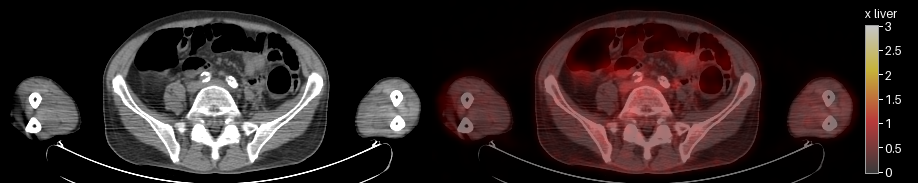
PET/CT with FDG, axial view; CT on the left, PET fused with CT on the right.
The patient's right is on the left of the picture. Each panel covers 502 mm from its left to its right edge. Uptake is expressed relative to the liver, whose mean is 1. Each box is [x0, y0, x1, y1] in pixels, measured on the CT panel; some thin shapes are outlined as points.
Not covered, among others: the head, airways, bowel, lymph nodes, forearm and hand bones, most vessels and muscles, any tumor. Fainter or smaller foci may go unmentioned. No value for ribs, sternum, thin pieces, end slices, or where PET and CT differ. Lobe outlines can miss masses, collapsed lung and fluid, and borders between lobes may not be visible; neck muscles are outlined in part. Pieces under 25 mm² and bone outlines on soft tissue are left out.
The slice passes through the pelvis.
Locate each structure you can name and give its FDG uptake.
The left common iliac artery is at [225, 76, 237, 87]. The right common iliac artery is at [200, 72, 210, 81]. Left common iliac vein: [203, 80, 225, 86]. Right common iliac vein: [187, 81, 199, 93]. Left deep back muscles, [221, 145, 245, 169], mean uptake 0.4 times the liver's. Right deep back muscles, [181, 139, 209, 169], mean uptake 0.4 times the liver's. Left gluteus medius, outline 314,99 317,101 316,108 307,126 276,148 264,150 266,143, mean uptake 0.3 times the liver's. The right gluteus medius is at outline 117,101 148,125 160,140 162,150 137,136 125,125 117,109, mean uptake 0.3 times the liver's. The left iliacus is at outline 300,92 302,93 299,100 281,115 270,120 260,117 262,113 276,108. Left psoas, [243, 86, 261, 103], mean uptake 0.3 times the liver's. The right psoas is at [164, 83, 185, 111], mean uptake 0.3 times the liver's. The right iliacus is at [134, 97, 164, 119]. Left ilium outline 313,73 321,78 319,92 272,134 251,161 247,148 257,129 294,108 301,100: mean uptake 0.5 times the liver's. Right ilium outline 117,75 122,78 131,99 139,109 171,127 179,147 177,161 171,159 165,144 150,124 129,108 115,91 112,81: mean uptake 0.6 times the liver's. Sacrum: [242, 122, 256, 134] and [175, 123, 184, 131]. Vertebra, [187, 86, 239, 117] and outline 203,130 214,143 225,131 235,141 220,145 216,151 218,156 214,158 212,147 195,139, mean uptake 0.7 times the liver's.